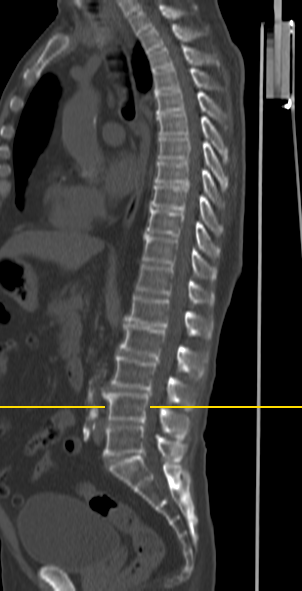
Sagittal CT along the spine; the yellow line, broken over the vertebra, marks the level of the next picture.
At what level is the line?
The line runs through the body of L4.
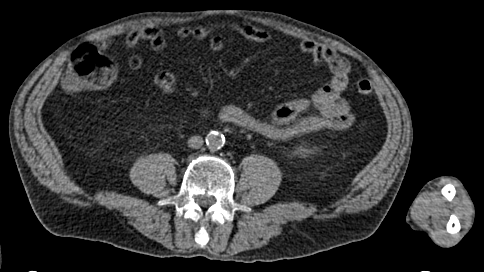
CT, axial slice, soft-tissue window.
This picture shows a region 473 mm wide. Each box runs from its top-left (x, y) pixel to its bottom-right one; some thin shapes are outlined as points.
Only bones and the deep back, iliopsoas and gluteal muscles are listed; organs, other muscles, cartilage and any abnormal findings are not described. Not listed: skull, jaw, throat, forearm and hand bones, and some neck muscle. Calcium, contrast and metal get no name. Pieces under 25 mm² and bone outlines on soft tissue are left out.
The part of L3 is at (195, 228) to (208, 244) and (186, 210) to (198, 219) and (213, 211) to (223, 221). The L4 vertebra is at (159, 157) to (249, 219). The left deep back muscles are at (212, 216) to (275, 252). Right deep back muscles: (135, 210) to (194, 249). Left psoas: (239, 154) to (278, 203). Right psoas at (133, 154) to (175, 193).